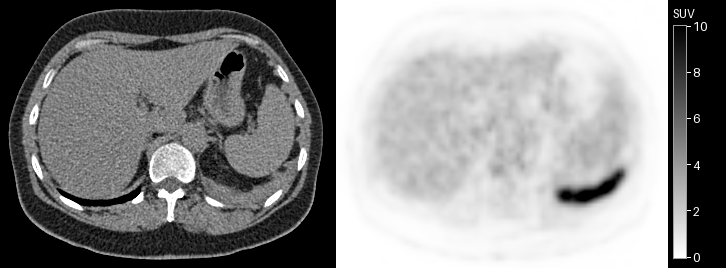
[18F]FDG PET/CT, axial view; left: CT; right: PET, darker meaning more uptake.
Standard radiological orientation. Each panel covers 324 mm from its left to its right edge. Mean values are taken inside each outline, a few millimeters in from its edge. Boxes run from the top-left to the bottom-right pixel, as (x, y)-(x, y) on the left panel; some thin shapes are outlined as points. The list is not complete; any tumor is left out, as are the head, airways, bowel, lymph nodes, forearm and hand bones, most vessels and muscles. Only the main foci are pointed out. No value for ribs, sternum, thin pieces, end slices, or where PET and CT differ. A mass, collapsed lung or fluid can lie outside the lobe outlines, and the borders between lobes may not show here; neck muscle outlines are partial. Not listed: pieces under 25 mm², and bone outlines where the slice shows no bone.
Abdominal level.
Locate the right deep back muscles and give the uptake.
At (103, 200)-(165, 229); SUVmean 0.9.
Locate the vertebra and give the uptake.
At (149, 143)-(194, 181) and (158, 190)-(182, 221); SUVmean 2.6.
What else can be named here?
Portal and splenic vein: (140, 102)-(145, 109)
Stomach: (205, 50)-(245, 126); SUVmean 1.7
Left deep back muscles: (177, 199)-(245, 232); SUVmean 1.0
Left ribs: (277, 67)-(287, 79) and (295, 100)-(302, 116) and (299, 148)-(305, 169) and (266, 190)-(281, 204) and (206, 198)-(222, 206)
Spleen: (225, 83)-(294, 176); SUVmean 2.6
Inferior vena cava: (149, 120)-(167, 132)
Liver: (38, 40)-(231, 198); SUVmean 2.3
Right ribs: (45, 70)-(53, 86) and (31, 105)-(37, 122) and (32, 154)-(40, 178) and (132, 193)-(143, 202) and (60, 196)-(80, 209)
Right lower lobe: (66, 190)-(137, 204)
Left adrenal gland: (218, 134)-(222, 149)
Aorta: (182, 125)-(205, 149); SUVmean 2.5
Right adrenal gland: (143, 134)-(151, 149)
There is also increased uptake at (219, 168)-(289, 205) (peak above SUV 10, the top of the scale).